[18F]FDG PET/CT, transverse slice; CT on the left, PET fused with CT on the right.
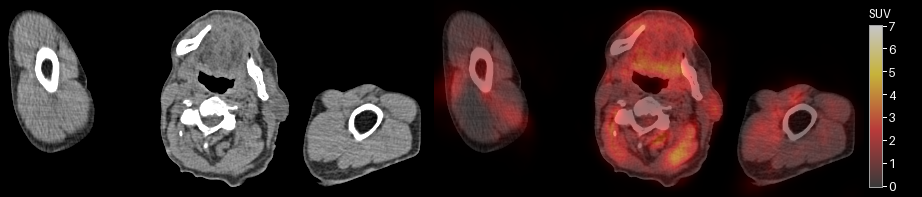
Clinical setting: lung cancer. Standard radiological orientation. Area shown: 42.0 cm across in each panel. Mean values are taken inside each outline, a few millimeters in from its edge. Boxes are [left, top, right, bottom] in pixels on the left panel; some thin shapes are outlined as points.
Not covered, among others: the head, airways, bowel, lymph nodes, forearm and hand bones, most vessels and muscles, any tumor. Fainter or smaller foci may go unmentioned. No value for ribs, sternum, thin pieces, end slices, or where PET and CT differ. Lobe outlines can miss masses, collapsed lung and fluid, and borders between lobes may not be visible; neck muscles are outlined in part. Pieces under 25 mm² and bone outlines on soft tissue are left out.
Level of the middle cervical spine.
[{"structure": "left humerus", "location": "[348, 104, 382, 140]", "uptake": "SUVmean 0.5"}, {"structure": "right humerus", "location": "[35, 46, 58, 92]", "uptake": "SUVmean 1.4"}, {"structure": "cervical vertebrae (parts of two levels)", "location": "[184, 97, 236, 135] and [184, 100, 191, 105] and [181, 110, 194, 122]", "uptake": "SUVmean 0.9"}]
There is a focus of increased uptake at the level of the middle of the neck, left of the midline, behind the spine (peak SUV 4.1 in this picture), at [233, 125, 260, 166]. An area of increased uptake lies at the level of the middle of the neck, left of the midline, in front of the spine, covering [197, 44, 254, 83]; peak SUV 4.0 in this picture. Focal uptake at the level of the middle of the neck, left of the midline, next to the spine, at [217, 131, 234, 145]: peak SUV 3.4 in this picture. A focus of increased uptake lies at the level of the middle of the neck, right of the midline, next to the spine, at [173, 109, 189, 156]; peak SUV 3.3 in this picture. Focal uptake at the level of the middle of the neck, over 4 cm in front of the spine, near the midline, at [195, 21, 214, 35]: peak SUV 3.1 in this picture. There is a focus of increased uptake at the level of the middle of the neck, far left of the midline (peak SUV 2.9 in this picture), at [277, 105, 283, 113].